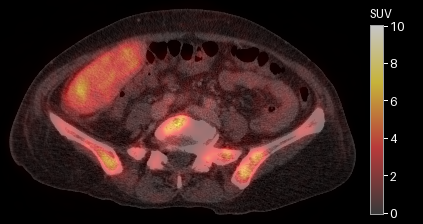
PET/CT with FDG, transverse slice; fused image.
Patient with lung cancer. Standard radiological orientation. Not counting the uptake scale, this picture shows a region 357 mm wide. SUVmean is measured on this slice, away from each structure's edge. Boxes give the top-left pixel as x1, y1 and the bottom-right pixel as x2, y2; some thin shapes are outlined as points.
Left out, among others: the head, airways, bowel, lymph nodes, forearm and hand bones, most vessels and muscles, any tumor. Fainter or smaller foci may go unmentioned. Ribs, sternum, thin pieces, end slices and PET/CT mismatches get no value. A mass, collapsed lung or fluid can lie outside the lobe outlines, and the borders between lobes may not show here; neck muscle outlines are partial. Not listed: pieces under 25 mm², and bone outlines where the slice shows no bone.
Lower abdomen, at the iliac crests.
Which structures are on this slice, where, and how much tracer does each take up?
[{"structure": "liver", "location": "x1=68 y1=41 x2=145 y2=112", "uptake": "mean SUV 3.4"}, {"structure": "left iliac artery", "location": "x1=205 y1=98 x2=218 y2=109"}, {"structure": "right iliac artery", "location": "x1=163 y1=93 x2=173 y2=103"}, {"structure": "left iliac vein", "location": "x1=191 y1=107 x2=219 y2=123"}, {"structure": "right iliac vein", "location": "x1=151 y1=101 x2=167 y2=119"}, {"structure": "left paraspinal muscles", "location": "x1=186 y1=177 x2=233 y2=202", "uptake": "mean SUV 0.7"}, {"structure": "right paraspinal muscles", "location": "x1=120 y1=166 x2=174 y2=200", "uptake": "mean SUV 0.6"}, {"structure": "left gluteus medius", "location": "outline 303,136 313,138 304,151 264,176 257,176 257,170 271,155", "uptake": "mean SUV 0.5"}, {"structure": "right gluteus medius", "location": "x1=69 y1=141 x2=96 y2=163"}, {"structure": "left psoas muscle", "location": "x1=220 y1=110 x2=245 y2=137", "uptake": "mean SUV 0.9"}, {"structure": "left iliacus muscle", "location": "x1=252 y1=141 x2=268 y2=145"}, {"structure": "right psoas muscle", "location": "x1=125 y1=103 x2=150 y2=131", "uptake": "mean SUV 0.7"}, {"structure": "left iliac bone", "location": "outline 316,109 323,112 320,131 267,157 255,169 246,187 239,188 232,182 236,169 252,149 262,148 291,134", "uptake": "mean SUV 3.5"}, {"structure": "right iliac bone", "location": "outline 51,114 113,149 119,160 119,173 107,174 88,148 67,139 57,130", "uptake": "mean SUV 4.2"}, {"structure": "sacrum", "location": "x1=184 y1=143 x2=240 y2=167 and x1=149 y1=151 x2=165 y2=162 and x1=127 y1=148 x2=143 y2=159", "uptake": "mean SUV 3.9"}, {"structure": "vertebra", "location": "x1=155 y1=115 x2=214 y2=140 and x1=150 y1=163 x2=163 y2=168 and x1=195 y1=166 x2=208 y2=171"}]
A focus of increased uptake lies in the spine, at x1=165 y1=116 x2=185 y2=132; SUV up to 7.0 here.
There is also increased uptake at x1=74 y1=79 x2=87 y2=99 and x1=124 y1=49 x2=129 y2=55 (brightest of these: SUV up to 6.2 here).